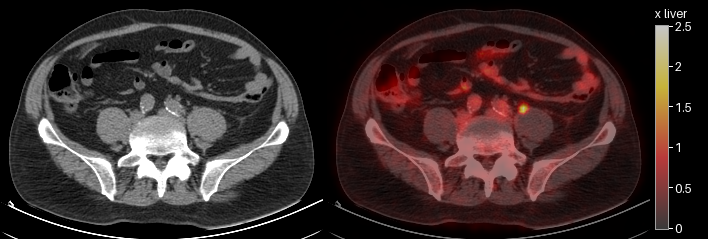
18F-FDG PET/CT, axial view; CT on the left, PET fused with CT on the right.
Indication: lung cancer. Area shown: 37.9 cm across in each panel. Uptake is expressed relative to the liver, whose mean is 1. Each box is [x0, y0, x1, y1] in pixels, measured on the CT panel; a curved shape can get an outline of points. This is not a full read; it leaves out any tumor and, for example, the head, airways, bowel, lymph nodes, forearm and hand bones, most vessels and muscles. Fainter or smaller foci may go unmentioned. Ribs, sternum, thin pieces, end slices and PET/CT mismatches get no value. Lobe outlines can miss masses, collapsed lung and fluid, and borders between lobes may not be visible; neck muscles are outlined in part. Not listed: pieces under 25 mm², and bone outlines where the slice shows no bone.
Pelvis.
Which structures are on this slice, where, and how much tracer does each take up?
On this slice:
Left iliac artery: [165, 99, 185, 115]
Right iliac artery: [140, 94, 153, 112]
Left iliac vein: [158, 109, 183, 122]
Right common iliac vein: [130, 112, 142, 122]
Left deep back muscles: [167, 181, 196, 204]; mean uptake 0.3 times the liver's
Right deep back muscles: [119, 175, 156, 204]; mean uptake 0.3 times the liver's
Left gluteus medius: [221, 145, 279, 188]; mean uptake 0.2 times the liver's
Right gluteus medius: [46, 145, 97, 188]; mean uptake 0.3 times the liver's
Left psoas: [186, 108, 223, 143]; mean uptake 0.3 times the liver's
Left iliopsoas: outline 271,126 271,131 264,138 244,151 231,156 220,156 223,153 255,141
Right psoas: [98, 109, 129, 144]; mean uptake 0.3 times the liver's
Right iliacus: [64, 138, 98, 155]
Left ilium: outline 281,122 287,127 285,139 278,144 262,147 229,167 220,178 216,190 205,200 200,187 208,163 245,155 261,145; mean uptake 0.4 times the liver's
Right ilium: outline 42,119 49,123 63,143 75,151 108,162 115,183 112,200 102,192 99,179 88,164 66,148 43,139 39,132; mean uptake 0.5 times the liver's
Vertebra: [118, 132, 198, 196]; mean uptake 0.6 times the liver's